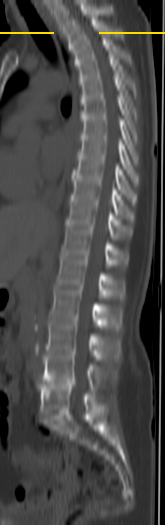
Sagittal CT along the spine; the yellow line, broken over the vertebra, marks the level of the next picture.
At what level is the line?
Level: T2.
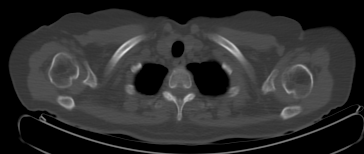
Axial CT, bone window.
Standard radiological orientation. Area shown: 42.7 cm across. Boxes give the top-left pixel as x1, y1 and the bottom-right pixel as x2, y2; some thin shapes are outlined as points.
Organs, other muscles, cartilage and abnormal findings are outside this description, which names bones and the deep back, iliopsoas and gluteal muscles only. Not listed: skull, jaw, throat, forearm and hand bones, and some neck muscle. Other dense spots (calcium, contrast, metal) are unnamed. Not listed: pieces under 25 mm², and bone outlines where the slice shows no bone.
Structures:
- T2: x1=168 y1=70 x2=191 y2=88 and outline 191,94 193,95 193,98 184,103 181,108 181,117 180,119 177,119 177,106 172,100 167,99 165,95 182,99
- Part of T3: x1=156 y1=101 x2=161 y2=106
- Left rib 1: x1=222 y1=64 x2=231 y2=74
- Left rib 2: x1=228 y1=87 x2=237 y2=96
- Right rib 1: x1=131 y1=63 x2=141 y2=72
- Right rib 2: x1=126 y1=85 x2=134 y2=94
- Left clavicle: outline 218,37 222,37 232,43 241,53 246,63 242,64 220,44 216,40
- Right clavicle: outline 135,37 140,39 110,68 110,60 114,53 125,42
- Left humerus: x1=282 y1=63 x2=312 y2=99
- Right humerus: x1=49 y1=52 x2=78 y2=88
- Left scapula: x1=261 y1=71 x2=277 y2=93 and x1=281 y1=101 x2=302 y2=117
- Right scapula: x1=81 y1=64 x2=97 y2=87 and x1=56 y1=94 x2=74 y2=108
- Left paraspinal muscles: x1=184 y1=101 x2=204 y2=118
- Right paraspinal muscles: x1=153 y1=100 x2=175 y2=117